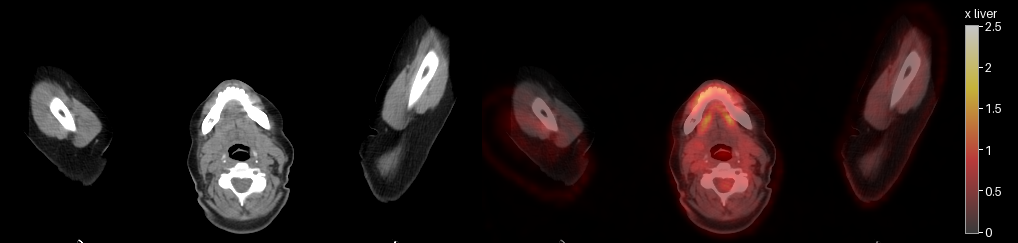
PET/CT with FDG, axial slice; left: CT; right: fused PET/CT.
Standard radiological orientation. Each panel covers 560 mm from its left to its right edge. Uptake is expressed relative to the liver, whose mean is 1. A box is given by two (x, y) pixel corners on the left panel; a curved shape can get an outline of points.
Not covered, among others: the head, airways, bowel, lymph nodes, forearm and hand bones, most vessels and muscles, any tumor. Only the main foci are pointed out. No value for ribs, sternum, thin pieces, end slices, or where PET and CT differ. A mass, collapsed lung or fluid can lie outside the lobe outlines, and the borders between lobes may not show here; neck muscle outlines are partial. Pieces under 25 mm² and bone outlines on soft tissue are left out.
Level of the middle cervical spine.
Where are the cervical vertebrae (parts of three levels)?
At (235, 163)-(247, 168) and (218, 168)-(264, 196) and (238, 194)-(244, 204).
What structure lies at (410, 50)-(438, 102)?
Left humerus, mean uptake 0.3 times the liver's.
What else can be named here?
Right humerus: (49, 97)-(74, 129); mean uptake 0.2 times the liver's